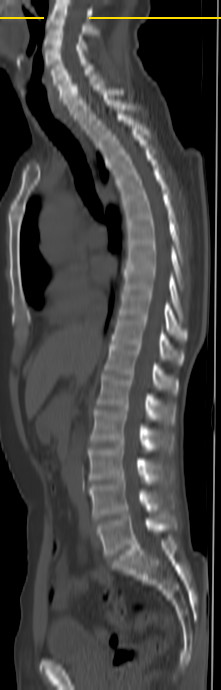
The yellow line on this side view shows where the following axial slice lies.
The line crosses the C2 vertebral body.
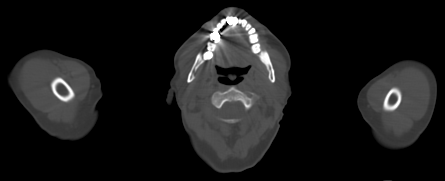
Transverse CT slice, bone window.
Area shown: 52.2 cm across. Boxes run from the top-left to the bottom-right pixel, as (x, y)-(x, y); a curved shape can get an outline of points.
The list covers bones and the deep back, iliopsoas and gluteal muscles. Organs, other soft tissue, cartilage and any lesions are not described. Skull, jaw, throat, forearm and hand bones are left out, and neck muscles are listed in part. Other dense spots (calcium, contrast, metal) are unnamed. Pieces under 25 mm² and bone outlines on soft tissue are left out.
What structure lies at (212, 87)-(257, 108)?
C2 vertebra.
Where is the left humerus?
At (383, 87)-(401, 110).
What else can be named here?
Right humerus: (50, 77)-(74, 102)
Part of C1: (226, 120)-(234, 122)